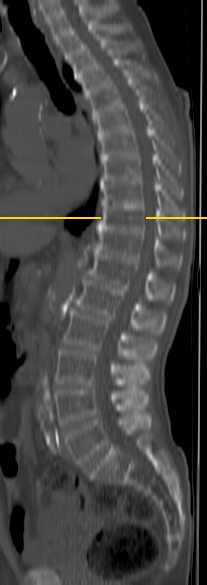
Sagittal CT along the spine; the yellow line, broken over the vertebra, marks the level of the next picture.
The line crosses the T10 vertebral body.
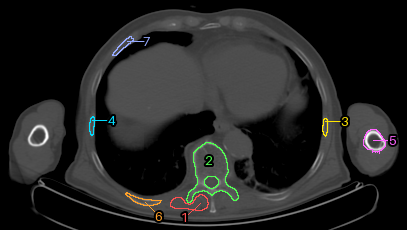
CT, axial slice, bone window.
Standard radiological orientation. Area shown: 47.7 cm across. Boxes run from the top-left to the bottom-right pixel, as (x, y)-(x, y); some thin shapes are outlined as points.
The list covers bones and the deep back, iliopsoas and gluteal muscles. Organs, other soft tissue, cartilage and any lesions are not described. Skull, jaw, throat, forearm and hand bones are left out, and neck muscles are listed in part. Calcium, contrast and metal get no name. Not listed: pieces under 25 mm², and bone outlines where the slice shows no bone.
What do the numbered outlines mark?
1: right deep back muscles
2: T10 vertebra
3: left 8th rib
4: right 8th rib
5: left humerus
6: right 10th rib
7: right 6th rib
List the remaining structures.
Part of T9: (210, 199)-(215, 212)
Left 6th rib: (296, 49)-(312, 68)
Left 7th rib: (316, 79)-(326, 101)
Left 9th rib: (309, 152)-(322, 176)
Left 10th rib: (259, 190)-(292, 200)
Right 7th rib: (92, 71)-(101, 95)
Right 9th rib: (92, 152)-(103, 175)
Sternum: (202, 23)-(218, 28)
Right humerus: (28, 123)-(48, 146)
Left deep back muscles: (216, 194)-(257, 210)